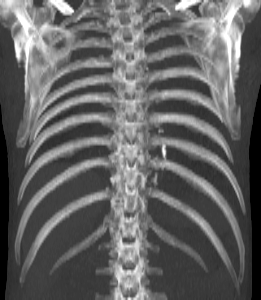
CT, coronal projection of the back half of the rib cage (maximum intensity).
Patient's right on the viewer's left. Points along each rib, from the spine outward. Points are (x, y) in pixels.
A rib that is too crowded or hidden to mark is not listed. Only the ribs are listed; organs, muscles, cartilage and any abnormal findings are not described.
Right 1st rib: (92, 5)
Right 2nd rib: (93, 14)
Right 3rd rib: (96, 25) (76, 28)
Right 4th rib: (98, 41) (78, 45)
Right 5th rib: (100, 61) (79, 64) (59, 76)
Right 6th rib: (101, 79) (80, 83) (59, 92)
Right 7th rib: (101, 97) (80, 99) (59, 108)
Right 8th rib: (101, 117) (80, 119) (59, 127)
Right 9th rib: (100, 139) (79, 143) (58, 152)
Right 10th rib: (100, 161) (79, 168) (58, 180)
Right 11th rib: (100, 195) (79, 203) (57, 217)
Right 12th rib: (99, 231) (79, 246) (58, 262)
Left 2nd rib: (150, 7) (193, 15)
Left 3rd rib: (153, 19) (173, 17)
Left 4th rib: (156, 35) (176, 29)
Left 5th rib: (158, 55) (178, 49)
Left 6th rib: (159, 75) (180, 71) (201, 75)
Left 7th rib: (159, 95) (180, 94) (201, 99)
Left 8th rib: (159, 119) (180, 118) (201, 126)
Left 9th rib: (158, 140) (179, 144) (200, 152)
Left 10th rib: (158, 163) (179, 170) (200, 183)
Left 11th rib: (158, 193) (179, 205) (199, 219)
Left 12th rib: (157, 230) (178, 243) (200, 260)